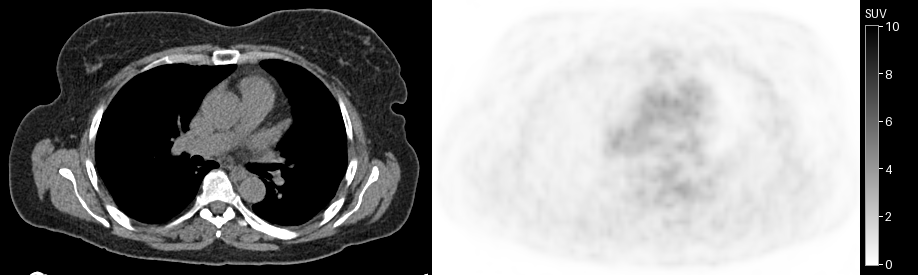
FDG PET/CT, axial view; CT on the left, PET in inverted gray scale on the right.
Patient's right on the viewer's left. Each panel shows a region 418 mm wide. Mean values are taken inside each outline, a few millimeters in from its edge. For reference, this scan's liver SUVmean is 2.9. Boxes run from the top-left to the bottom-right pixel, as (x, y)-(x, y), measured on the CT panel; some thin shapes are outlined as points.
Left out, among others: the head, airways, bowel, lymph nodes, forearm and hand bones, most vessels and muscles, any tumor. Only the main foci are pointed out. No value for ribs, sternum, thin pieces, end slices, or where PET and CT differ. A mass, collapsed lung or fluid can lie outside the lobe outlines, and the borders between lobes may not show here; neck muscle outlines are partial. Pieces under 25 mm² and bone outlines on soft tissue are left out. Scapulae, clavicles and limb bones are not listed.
Thoracic level.
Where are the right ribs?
At (141, 57)-(171, 71) and (89, 110)-(100, 140) and (87, 161)-(97, 191) and (176, 198)-(201, 222) and (107, 207)-(133, 229).
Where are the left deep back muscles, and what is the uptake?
At (224, 221)-(257, 241); SUVmean about 1.1.
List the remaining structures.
Sternum: (213, 50)-(239, 64)
Left upper lobe: (261, 61)-(345, 200); SUVmean about 0.7, well below the liver
Right upper lobe: (95, 64)-(234, 183); SUVmean about 0.6, well below the liver
Vertebrae (parts of two levels): (201, 173)-(234, 204) and (201, 208)-(210, 215) and (223, 208)-(233, 215) and (200, 213)-(233, 226); SUVmean about 1.8
Main pulmonary artery: (240, 78)-(273, 127); SUVmean about 2.6, similar to the liver
Aorta: (201, 92)-(239, 127) and (238, 176)-(265, 203); SUVmean about 2.8, similar to the liver
Left lower lobe: (252, 178)-(328, 226); SUVmean about 1.1, well below the liver
Pulmonary artery: (189, 132)-(237, 155) and (277, 178)-(282, 183); SUVmean about 2.3, below the liver
Left ribs: (340, 104)-(351, 140) and (346, 161)-(356, 186) and outline (236, 197) (250, 213) (265, 224) (293, 235) (278, 237) (255, 228) (234, 206) and (320, 199)-(342, 224)
Right lower lobe: (106, 161)-(217, 223); SUVmean about 0.8, well below the liver
Right deep back muscles: (180, 219)-(213, 240); SUVmean about 0.9